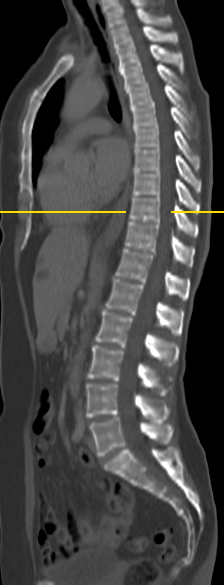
Sagittal CT along the spine; the yellow line, broken over the vertebra, marks the level of the next picture.
The line runs through the body of T10.
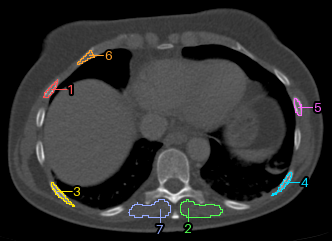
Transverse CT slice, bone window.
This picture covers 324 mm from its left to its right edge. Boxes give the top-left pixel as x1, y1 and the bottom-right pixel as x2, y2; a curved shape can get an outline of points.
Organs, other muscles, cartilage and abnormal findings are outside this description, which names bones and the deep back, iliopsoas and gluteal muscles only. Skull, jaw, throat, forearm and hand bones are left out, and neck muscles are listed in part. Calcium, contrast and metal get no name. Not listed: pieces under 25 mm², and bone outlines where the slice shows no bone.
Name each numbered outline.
1: right 6th rib
2: left deep back muscles
3: right 9th rib
4: left 9th rib
5: left 7th rib
6: right 5th rib
7: right deep back muscles
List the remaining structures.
Part of T9: x1=172 y1=212 x2=177 y2=218
T10 vertebra: x1=145 y1=148 x2=204 y2=203
Left 5th rib: x1=235 y1=42 x2=254 y2=58
Left 6th rib: x1=274 y1=70 x2=288 y2=84
Left 8th rib: x1=294 y1=130 x2=299 y2=149
Left 10th rib: x1=223 y1=201 x2=248 y2=209
Right 7th rib: x1=37 y1=108 x2=43 y2=126
Right 8th rib: x1=37 y1=142 x2=43 y2=164
Right 10th rib: x1=101 y1=205 x2=124 y2=215
Sternum: x1=158 y1=44 x2=171 y2=48